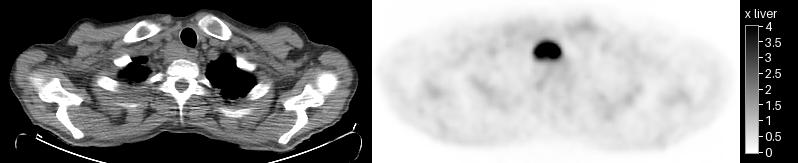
PET/CT with FDG, transverse slice; left: CT; right: PET, darker meaning more uptake.
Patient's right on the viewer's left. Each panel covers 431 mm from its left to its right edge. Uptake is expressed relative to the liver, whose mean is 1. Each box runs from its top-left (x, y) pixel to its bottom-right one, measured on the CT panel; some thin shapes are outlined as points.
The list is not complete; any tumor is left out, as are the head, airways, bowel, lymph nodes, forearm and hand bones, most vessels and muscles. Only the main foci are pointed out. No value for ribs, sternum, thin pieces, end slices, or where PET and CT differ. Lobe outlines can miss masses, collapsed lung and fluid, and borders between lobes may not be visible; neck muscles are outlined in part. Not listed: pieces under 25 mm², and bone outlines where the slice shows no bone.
The slice passes through the thoracic inlet.
Left upper lobe (206, 54) to (254, 99): mean uptake 0.4 times the liver's. Right upper lobe: (123, 57) to (146, 80). Left thyroid lobe: (186, 25) to (204, 41). Right thyroid lobe: (171, 25) to (185, 36). Left deep back muscles, (186, 96) to (209, 121), mean uptake 0.7 times the liver's. The right deep back muscles are at (151, 94) to (175, 118), mean uptake 0.6 times the liver's. Left clavicle (200, 17) to (232, 39): mean uptake 1.0 times the liver's. The right clavicle is at (123, 23) to (157, 43), mean uptake 0.9 times the liver's. Left humerus: (311, 71) to (339, 98). Right humerus: (31, 75) to (51, 92). Left scapula, outline (308, 84) (324, 100) (317, 106) (307, 107) (304, 111) (306, 123) (286, 142) (282, 142) (280, 138) (294, 126) (298, 118) (297, 113) (285, 107) (282, 100) (300, 94), mean uptake 0.8 times the liver's. Right scapula outline (52, 78) (57, 78) (64, 89) (83, 97) (79, 103) (70, 105) (66, 110) (69, 121) (81, 132) (78, 137) (57, 118) (58, 104) (45, 101) (39, 96) (39, 91): mean uptake 0.8 times the liver's. The vertebrae (parts of two levels) are at (167, 59) to (198, 78) and outline (169, 77) (176, 78) (173, 87) (180, 94) (187, 90) (190, 84) (188, 79) (194, 80) (208, 93) (190, 94) (184, 100) (181, 110) (178, 100) (170, 92) (156, 89). Right ribs at (115, 57) to (130, 66) and (150, 74) to (164, 82) and (101, 78) to (118, 90). The left ribs are at (237, 59) to (253, 70) and (199, 77) to (209, 85) and (249, 85) to (266, 99) and (224, 110) to (240, 115).
Focal uptake in the lower neck or upper chest, near the midline, next to the spine, at (160, 37) to (191, 62): peak over 4 x liver, where the scale ends.